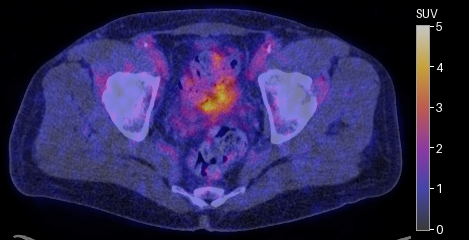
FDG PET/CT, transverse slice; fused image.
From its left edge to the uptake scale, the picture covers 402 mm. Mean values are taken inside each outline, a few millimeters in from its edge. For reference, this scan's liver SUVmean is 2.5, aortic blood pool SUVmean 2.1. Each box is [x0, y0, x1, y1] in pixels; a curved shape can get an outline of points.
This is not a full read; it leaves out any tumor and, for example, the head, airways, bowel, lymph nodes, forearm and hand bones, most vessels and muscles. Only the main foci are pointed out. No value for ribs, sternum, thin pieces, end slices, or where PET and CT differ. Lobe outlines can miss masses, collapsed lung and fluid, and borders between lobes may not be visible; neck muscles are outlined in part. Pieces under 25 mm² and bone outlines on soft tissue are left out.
Pelvic level.
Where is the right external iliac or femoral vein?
At [150, 48, 165, 67].
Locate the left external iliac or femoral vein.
At [253, 49, 267, 71].
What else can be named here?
Right ilium and acetabulum: [102, 71, 159, 141]; SUVmean about 1.0
Right gluteus minimus: outline 79,77 85,80 118,133 100,130 83,113 74,95; SUVmean about 0.7
Right gluteus maximus: outline 43,136 53,137 79,151 130,160 153,169 176,197 176,205 160,204 135,188 116,182 51,172 40,161; SUVmean about 0.5
Right external iliac or femoral artery: [137, 42, 149, 50]
Sacrum: [173, 186, 244, 207]; SUVmean about 1.2
Right gluteus medius: [43, 77, 95, 150]; SUVmean about 0.7
Left femur: [293, 87, 305, 102]
Left iliopsoas: [270, 40, 333, 68]; SUVmean about 0.9
Left gluteus minimus: outline 339,71 347,72 347,84 336,115 321,131 305,138 303,134 322,108; SUVmean about 0.7
Left external iliac or femoral artery: [266, 40, 281, 53]
Left gluteus maximus: [245, 143, 362, 204]; SUVmean about 0.7
Left ilium and acetabulum: [259, 68, 316, 144]; SUVmean about 1.0
Left gluteus medius: [300, 76, 373, 153]; SUVmean about 0.7
Right iliopsoas: [88, 40, 152, 70]; SUVmean about 0.8
Urinary bladder: [229, 86, 241, 97]
On PET there is increased uptake at [220, 93, 223, 99], in or next to the urinary bladder (peak SUV 4.3 in this picture).
There is also increased uptake at [204, 103, 211, 108] (peak SUV 4.5 in this picture).